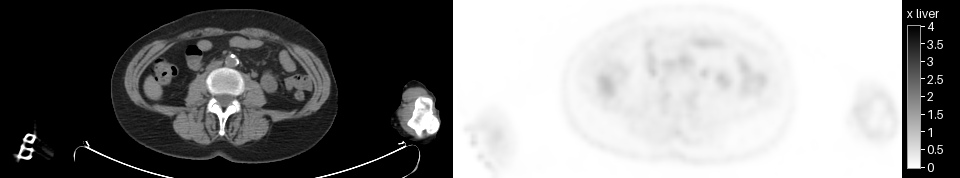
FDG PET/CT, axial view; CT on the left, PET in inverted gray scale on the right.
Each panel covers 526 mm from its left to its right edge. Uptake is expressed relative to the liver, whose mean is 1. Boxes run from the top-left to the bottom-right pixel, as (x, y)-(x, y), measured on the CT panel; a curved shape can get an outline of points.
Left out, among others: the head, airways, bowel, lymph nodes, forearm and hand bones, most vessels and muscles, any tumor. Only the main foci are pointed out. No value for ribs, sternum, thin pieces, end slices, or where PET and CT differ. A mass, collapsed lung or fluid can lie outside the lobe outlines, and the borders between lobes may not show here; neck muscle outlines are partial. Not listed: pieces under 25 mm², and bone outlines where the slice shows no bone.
Abdominal level.
| Structure | Location | Uptake |
|---|---|---|
| liver | (144, 76)-(161, 99) | here 0.9 times the whole liver's mean |
| aorta | (226, 55)-(237, 66) | - |
| IVC | (212, 61)-(220, 67) | - |
| left paraspinal muscles | (228, 112)-(266, 143) | about 0.3 x liver |
| right paraspinal muscles | (175, 113)-(216, 142) | about 0.3 x liver |
| left psoas muscle | (246, 78)-(263, 105) | about 0.2 x liver |
| right psoas muscle | (186, 75)-(204, 104) | about 0.3 x liver |
| left humerus | (409, 97)-(432, 134) | about 0.2 x liver |
| vertebrae (parts of two levels) | (207, 68)-(242, 93) and (207, 99)-(215, 111) and (233, 100)-(240, 110) and outline (213, 105) (216, 105) (222, 113) (230, 106) (235, 108) (224, 122) (223, 134) (219, 132) (219, 117) (211, 110) | - |